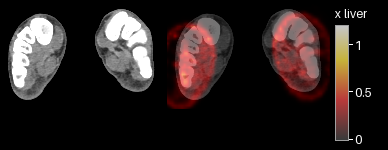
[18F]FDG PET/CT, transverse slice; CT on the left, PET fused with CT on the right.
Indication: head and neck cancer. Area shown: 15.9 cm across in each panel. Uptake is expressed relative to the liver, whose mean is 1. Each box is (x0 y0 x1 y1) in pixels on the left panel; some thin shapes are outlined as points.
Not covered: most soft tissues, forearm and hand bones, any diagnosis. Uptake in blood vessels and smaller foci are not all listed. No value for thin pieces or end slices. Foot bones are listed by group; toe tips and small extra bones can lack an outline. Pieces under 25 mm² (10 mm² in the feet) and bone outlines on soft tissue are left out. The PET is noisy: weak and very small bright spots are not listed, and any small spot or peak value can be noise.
Ankle or foot level.
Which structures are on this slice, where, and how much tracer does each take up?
Left tarsal and metatarsal bones, (105 12 150 77), mean uptake 0.3 times the liver's. Right metatarsal bones (12 18 52 87): mean uptake 0.2 times the liver's.